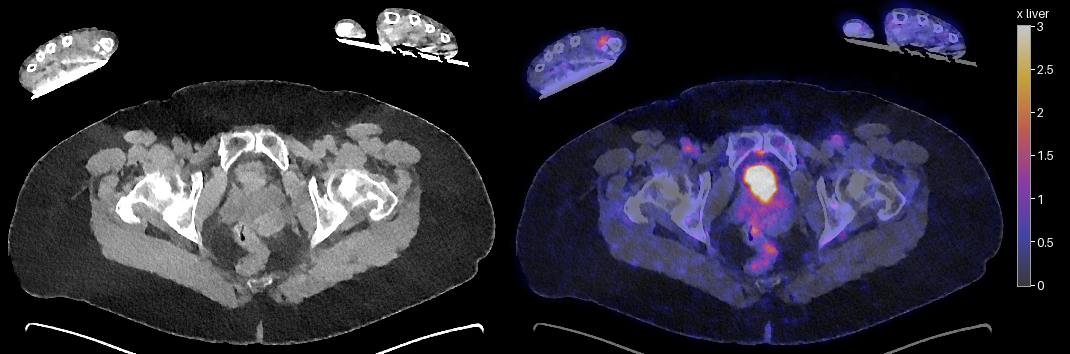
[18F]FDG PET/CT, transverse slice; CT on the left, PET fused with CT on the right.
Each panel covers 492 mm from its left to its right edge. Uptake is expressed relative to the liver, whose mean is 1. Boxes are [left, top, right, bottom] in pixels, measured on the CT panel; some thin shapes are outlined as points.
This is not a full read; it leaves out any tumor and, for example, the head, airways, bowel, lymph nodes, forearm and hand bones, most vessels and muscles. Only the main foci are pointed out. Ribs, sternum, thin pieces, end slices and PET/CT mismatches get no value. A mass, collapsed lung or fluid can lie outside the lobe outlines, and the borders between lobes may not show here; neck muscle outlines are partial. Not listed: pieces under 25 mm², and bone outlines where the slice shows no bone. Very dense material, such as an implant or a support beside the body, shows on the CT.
Pelvis.
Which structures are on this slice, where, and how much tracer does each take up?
The urinary bladder is at [235, 160, 264, 185], peak above 3 times the liver's mean, the top of the scale. Left femoral artery: [326, 136, 333, 148]. Right femoral artery at [172, 138, 182, 148]. The left femoral vein is at [314, 141, 323, 152]. Right femoral vein: [180, 144, 191, 152]. Left gluteus maximus, outline 406,210 413,210 416,225 405,245 388,259 366,266 296,302 278,295 278,286 289,275 308,266 324,250 387,223, mean uptake 0.2 times the liver's. The right gluteus maximus is at outline 103,219 127,232 187,250 236,284 240,299 234,305 224,305 168,275 117,259 104,248 98,235 98,226, mean uptake 0.2 times the liver's. Right gluteus medius: [100, 192, 123, 222]. Left iliopsoas [335, 144, 368, 168]: mean uptake 0.4 times the liver's. Right iliopsoas [146, 146, 174, 165]: mean uptake 0.2 times the liver's. Left hip bone around the acetabulum [308, 178, 346, 245]: mean uptake 0.5 times the liver's. Left pubic bone [256, 131, 287, 168]: mean uptake 0.7 times the liver's. Right hip bone around the acetabulum, [163, 172, 201, 242], mean uptake 0.5 times the liver's. Right pubic bone, [218, 131, 254, 171], mean uptake 0.7 times the liver's. The coccyx or lowest sacrum is at [253, 278, 269, 285]. Left femur [327, 168, 398, 220]: mean uptake 0.2 times the liver's. Right femur [115, 171, 183, 224]: mean uptake 0.2 times the liver's.
Increased uptake in or close to the urinary bladder lies at [236, 165, 268, 202]; peak above 3 times the liver's mean, the top of the scale. The bladder's area of uptake on PET is larger than its outline on the CT.